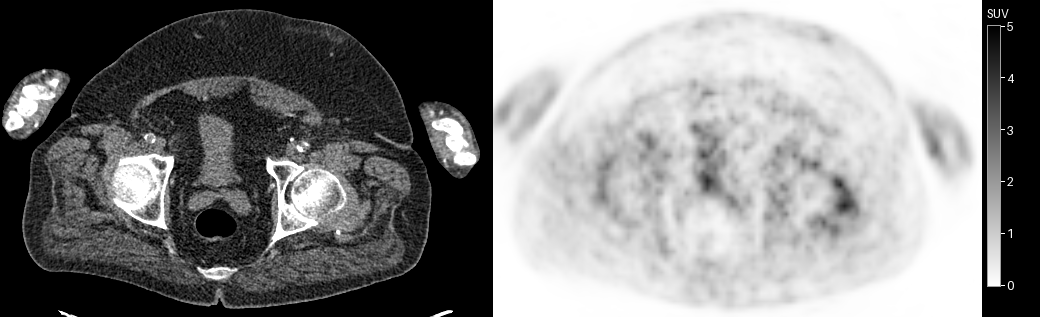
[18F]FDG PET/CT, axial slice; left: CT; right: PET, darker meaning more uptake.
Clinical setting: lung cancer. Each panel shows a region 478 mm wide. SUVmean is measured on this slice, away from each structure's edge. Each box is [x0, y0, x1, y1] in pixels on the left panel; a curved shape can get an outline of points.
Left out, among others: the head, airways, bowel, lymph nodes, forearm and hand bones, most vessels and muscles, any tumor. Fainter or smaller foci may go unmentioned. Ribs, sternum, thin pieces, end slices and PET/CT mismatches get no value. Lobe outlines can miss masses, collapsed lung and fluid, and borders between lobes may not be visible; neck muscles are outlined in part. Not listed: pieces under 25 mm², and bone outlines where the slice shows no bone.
Pelvic level.
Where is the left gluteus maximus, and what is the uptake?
At [241, 242, 396, 289]; mean SUV 0.8.
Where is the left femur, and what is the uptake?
At [291, 168, 347, 220]; mean SUV 1.0.
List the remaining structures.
Right femur: [108, 163, 153, 203]; mean SUV 1.0
Sacrum: [203, 267, 233, 278]
Right gluteus medius: [55, 162, 96, 221]; mean SUV 1.0
Right gluteus maximus: [47, 224, 191, 284]; mean SUV 0.7
Right iliac bone and acetabulum: [118, 153, 173, 229]; mean SUV 1.3
Right iliopsoas muscle: [103, 127, 145, 153]; mean SUV 1.2
Left iliopsoas muscle: [311, 144, 350, 170]; mean SUV 1.1
Left femoral artery: [297, 141, 310, 152]
Left pelvic bone around the acetabulum: [266, 157, 316, 244]; mean SUV 1.4
Bladder: [198, 115, 237, 186]; SUV up to 4.2 here
Right external iliac or femoral vein: [154, 137, 165, 149]
Right external iliac or femoral artery: [144, 133, 154, 143]
Left external iliac or femoral vein: [286, 144, 297, 155]
Left gluteus medius: [352, 234, 362, 240]
Right gluteus minimus: outline 89,165 93,165 94,175 100,187 119,212 112,212 95,198 86,181; mean SUV 1.4